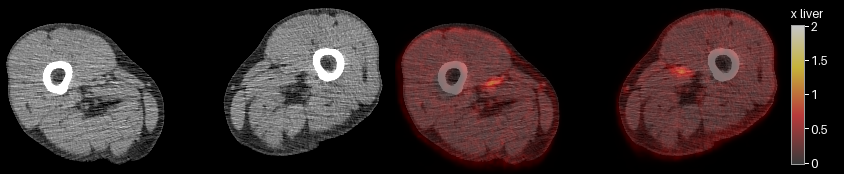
PET/CT with FDG, axial view; left: CT; right: fused PET/CT.
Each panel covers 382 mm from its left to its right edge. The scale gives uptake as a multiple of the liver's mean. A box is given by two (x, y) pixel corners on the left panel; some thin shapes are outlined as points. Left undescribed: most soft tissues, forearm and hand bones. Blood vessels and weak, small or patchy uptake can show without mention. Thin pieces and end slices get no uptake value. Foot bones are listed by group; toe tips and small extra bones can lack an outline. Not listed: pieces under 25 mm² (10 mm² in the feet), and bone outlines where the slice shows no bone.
Thighs.
| Structure | Location | Uptake |
|---|---|---|
| left femur | (312, 48)-(344, 81) | mean uptake 0.1 times the liver's |
| right femur | (42, 60)-(72, 94) | mean uptake 0.1 times the liver's |